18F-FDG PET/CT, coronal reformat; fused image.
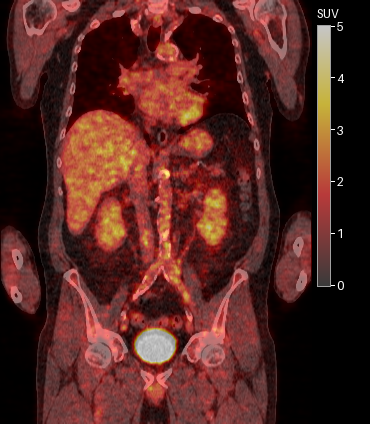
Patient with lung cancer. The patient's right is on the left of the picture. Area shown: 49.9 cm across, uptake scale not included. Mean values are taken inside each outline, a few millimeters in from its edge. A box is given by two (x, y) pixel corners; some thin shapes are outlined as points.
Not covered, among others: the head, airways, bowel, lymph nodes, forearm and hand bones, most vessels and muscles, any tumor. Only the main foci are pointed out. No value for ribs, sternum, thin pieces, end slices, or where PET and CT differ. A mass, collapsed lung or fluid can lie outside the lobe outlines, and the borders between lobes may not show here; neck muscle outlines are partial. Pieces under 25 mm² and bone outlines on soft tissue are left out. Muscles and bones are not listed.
The plane lies in the middle of the trunk.
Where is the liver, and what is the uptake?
At (62, 111)-(138, 235) and (146, 152)-(149, 162); SUVmean 2.4.
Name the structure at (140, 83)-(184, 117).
Left atrium, SUVmean 2.1.
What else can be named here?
Aorta: (157, 163)-(171, 264) and (157, 45)-(176, 59); SUVmean 2.1
Pancreas: (210, 165)-(224, 175)
Left iliac artery: (185, 308)-(191, 320)
Right lower lobe: (68, 90)-(133, 128) and (145, 135)-(148, 142); SUVmean 0.6
Myocardium: (176, 94)-(201, 125); SUVmean 3.0
Left kidney: (197, 189)-(226, 245); SUVmean 2.8
Right middle lobe: (76, 79)-(131, 102); SUVmean 0.7
Right upper lobe: (76, 17)-(138, 83); SUVmean 0.5
Left upper lobe: (173, 15)-(242, 108); SUVmean 0.6
Left common iliac artery: (162, 261)-(182, 286); SUVmean 2.2
Left external iliac vein: (185, 319)-(192, 333)
Right kidney: (96, 197)-(126, 250); SUVmean 2.6
Left lower lobe: (202, 103)-(248, 123) and (180, 126)-(189, 132); SUVmean 0.3
Left ventricle: (179, 103)-(187, 115)
Right iliac artery: outline (152, 263) (161, 265) (156, 277) (150, 286) (133, 297) (143, 280) (146, 270) and (121, 311)-(125, 318); SUVmean 1.9
Portal and splenic vein: (205, 165)-(212, 170)
Pulmonary artery: (129, 62)-(184, 83); SUVmean 1.8
Urinary bladder: (137, 334)-(171, 363); peak above SUV 5, the top of the scale
Right external iliac vein: (120, 319)-(128, 331)
Stomach: (171, 129)-(212, 157); SUVmean 2.0
Inferior vena cava: (129, 135)-(153, 262) and (145, 118)-(154, 132); SUVmean 1.8
Left adrenal gland: (177, 167)-(193, 181)
On PET there is increased uptake at (207, 225)-(210, 228), in or next to the left kidney (peak SUV 4.5 in this picture).